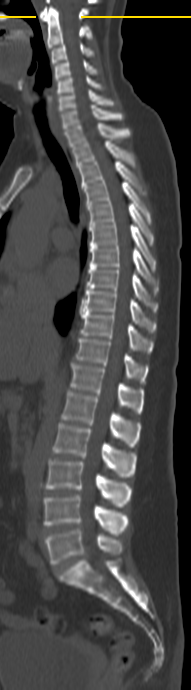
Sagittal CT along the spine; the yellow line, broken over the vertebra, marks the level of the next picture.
Level: C1.
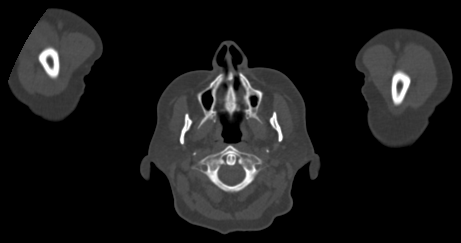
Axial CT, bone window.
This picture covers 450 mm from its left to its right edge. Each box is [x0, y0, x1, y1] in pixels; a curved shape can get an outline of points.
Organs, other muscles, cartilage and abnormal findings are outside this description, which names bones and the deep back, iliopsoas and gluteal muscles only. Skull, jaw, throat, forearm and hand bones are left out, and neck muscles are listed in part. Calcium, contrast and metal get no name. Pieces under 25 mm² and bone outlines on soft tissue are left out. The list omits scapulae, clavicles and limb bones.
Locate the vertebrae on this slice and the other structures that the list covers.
| Structure | Location |
|---|---|
| C1 | outline 228,145 253,154 263,162 255,165 258,170 252,181 236,192 221,189 206,173 193,167 |
| part of C2 | [227, 154, 235, 164] |